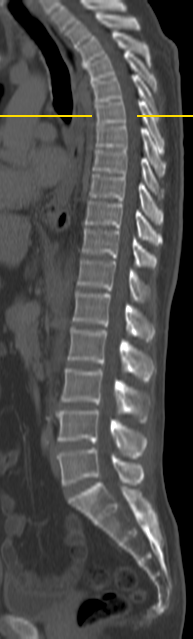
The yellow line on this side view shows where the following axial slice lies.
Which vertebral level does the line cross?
The line crosses the T6 vertebral body.
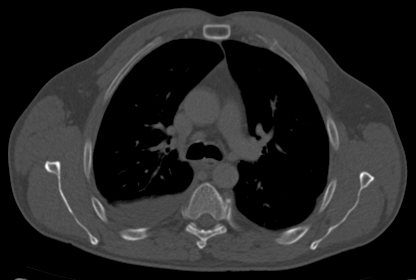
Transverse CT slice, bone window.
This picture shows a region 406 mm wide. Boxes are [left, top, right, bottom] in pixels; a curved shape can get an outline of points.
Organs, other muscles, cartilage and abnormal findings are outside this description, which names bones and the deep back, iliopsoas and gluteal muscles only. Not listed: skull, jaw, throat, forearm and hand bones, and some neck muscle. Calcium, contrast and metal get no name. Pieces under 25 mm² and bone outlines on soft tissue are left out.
Structures:
- Part of T5: [197, 241, 205, 248]
- T6 vertebra: [187, 183, 225, 219] and [186, 224, 226, 240]
- Left 3rd rib: [271, 41, 307, 80]
- Left 4th rib: [328, 118, 337, 149]
- Left 5th rib: [320, 181, 334, 211]
- Left 6th rib: [275, 227, 308, 243]
- Right 3rd rib: outline 151,43 153,43 151,48 129,66 111,94 104,100 104,95 115,76 138,52
- Right 4th rib: [84, 141, 91, 179]
- Right 5th rib: [92, 196, 106, 222]
- Right 6th rib: [121, 229, 146, 240]
- Sternum: [203, 24, 229, 40]
- Left scapula: outline 363,171 369,173 373,180 361,190 356,205 346,218 314,249 311,249 310,245 340,221 353,206 360,186 359,174
- Right scapula: outline 47,161 60,163 60,184 63,194 76,218 97,239 96,244 91,242 86,230 68,210 60,194 56,175 45,168
- Left deep back muscles: [209, 235, 250, 256]
- Right deep back muscles: [158, 233, 196, 256]